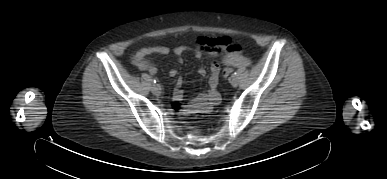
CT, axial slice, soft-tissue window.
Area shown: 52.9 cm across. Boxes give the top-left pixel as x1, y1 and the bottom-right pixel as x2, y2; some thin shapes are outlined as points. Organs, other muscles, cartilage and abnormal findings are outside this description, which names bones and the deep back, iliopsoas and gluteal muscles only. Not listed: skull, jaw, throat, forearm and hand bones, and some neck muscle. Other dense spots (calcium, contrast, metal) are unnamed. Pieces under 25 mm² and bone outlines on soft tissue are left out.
Pelvis.
On this slice:
Left ilium: outline 279,40 284,42 278,54 275,74 260,94 251,118 234,136 232,116 235,104 244,91 258,79 274,43
Right ilium: outline 98,52 104,52 124,83 134,93 147,99 154,107 161,126 160,138 151,137 141,127 128,101 111,84 107,71 96,54
Sacrum: outline 233,107 232,136 223,149 214,148 215,143 211,140 205,144 209,150 198,155 188,152 183,147 171,149 162,142 160,116 155,108 165,114 163,117 167,122 164,123 170,127 175,136 208,139 228,124 229,111
Left gluteus maximus: outline 290,103 296,104 296,110 290,117 241,146 230,148 232,143 245,135 262,118
Right gluteus maximus: outline 97,114 110,116 142,136 160,143 169,151 169,154 147,149 111,134 99,124 96,119
Left gluteus medius: x1=260 y1=54 x2=302 y2=112
Right gluteus medius: outline 88,68 94,70 102,89 131,114 135,120 134,123 113,114 93,111 86,105 84,74
Left gluteus minimus: outline 283,48 291,52 284,74 281,80 263,96 263,91 278,69 280,52
Right gluteus minimus: outline 96,62 100,63 107,79 125,101 125,105 106,90 96,70
Left iliopsoas: outline 269,47 271,48 259,75 250,86 242,88 234,78 237,70 249,71 260,61
Right iliopsoas: x1=116 y1=64 x2=151 y2=94